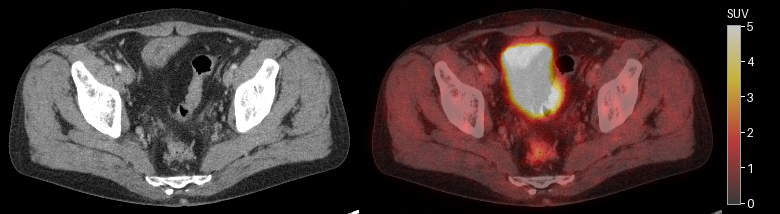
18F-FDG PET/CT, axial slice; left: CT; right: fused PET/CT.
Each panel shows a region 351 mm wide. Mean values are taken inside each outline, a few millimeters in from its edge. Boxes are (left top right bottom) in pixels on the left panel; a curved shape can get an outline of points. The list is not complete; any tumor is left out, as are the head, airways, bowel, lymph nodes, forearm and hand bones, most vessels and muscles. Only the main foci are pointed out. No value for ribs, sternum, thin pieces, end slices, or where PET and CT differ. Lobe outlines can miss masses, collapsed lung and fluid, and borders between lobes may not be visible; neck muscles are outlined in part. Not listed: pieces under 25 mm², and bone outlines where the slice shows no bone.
Pelvic level.
Urinary bladder (142 39 177 67): peak above SUV 5, the top of the scale. The left external iliac artery is at (231 62 237 69). The right external iliac artery is at (115 64 121 71). The left external iliac vein is at (223 69 233 84). The right external iliac vein is at (122 67 133 83). Left gluteus maximus, outline 323,127 328,133 328,148 324,154 274,164 225,188 215,185 217,176 235,162 272,145 310,135, SUVmean 0.6. Right gluteus maximus outline 32,132 49,141 121,159 144,179 147,188 132,191 119,181 102,175 41,163 32,155: SUVmean 0.6. Left gluteus medius (262 58 325 141): SUVmean 0.9. Right gluteus medius (25 69 65 141): SUVmean 0.9. The left gluteus minimus is at (265 59 296 126), SUVmean 0.9. The right gluteus minimus is at outline 55,62 65,65 71,100 93,131 74,126 55,104 51,84, SUVmean 1.0. Left iliopsoas (234 39 279 83): SUVmean 0.8. Right iliopsoas, (69 47 119 88), SUVmean 0.9. The left ilium is at (234 59 278 131), SUVmean 1.0. The right ilium and acetabulum are at (72 62 121 137), SUVmean 0.9. The sacrum is at (146 175 210 194).
On PET there is increased uptake at (139 45 196 114), in or next to the urinary bladder (peak above SUV 5, the top of the scale).